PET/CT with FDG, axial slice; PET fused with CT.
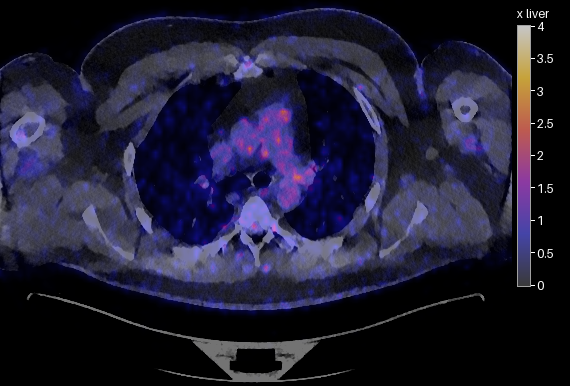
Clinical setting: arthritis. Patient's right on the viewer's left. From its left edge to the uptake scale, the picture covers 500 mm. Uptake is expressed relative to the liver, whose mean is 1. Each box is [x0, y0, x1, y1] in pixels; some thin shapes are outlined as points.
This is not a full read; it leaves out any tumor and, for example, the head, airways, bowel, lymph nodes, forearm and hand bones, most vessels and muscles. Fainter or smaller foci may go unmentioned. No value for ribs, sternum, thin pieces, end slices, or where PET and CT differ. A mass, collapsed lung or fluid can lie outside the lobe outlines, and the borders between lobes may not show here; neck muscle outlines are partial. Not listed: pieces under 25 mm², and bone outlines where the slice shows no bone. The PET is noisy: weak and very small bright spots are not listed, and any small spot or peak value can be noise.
Thoracic level.
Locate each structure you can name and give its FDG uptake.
Structures:
Left lower lobe: [285, 202, 354, 239]; mean uptake 0.4 times the liver's
Right lower lobe: [199, 216, 231, 244]
Left upper lobe: [299, 70, 375, 213]; mean uptake 0.3 times the liver's
Right upper lobe: [133, 81, 240, 244]; mean uptake 0.3 times the liver's
Aorta: [230, 121, 260, 153] and [276, 182, 300, 210]; mean uptake 1.1 times the liver's
Pulmonary artery: [258, 106, 308, 184]; mean uptake 1.1 times the liver's
Left deep back muscles: [261, 246, 296, 271]; mean uptake 0.2 times the liver's
Right deep back muscles: [214, 248, 253, 274]; mean uptake 0.5 times the liver's
Left humerus: [453, 96, 478, 121]; mean uptake 0.4 times the liver's
Right humerus: [9, 111, 45, 147]; mean uptake 0.6 times the liver's
Left scapula: outline 419,203 423,203 426,207 426,218 411,227 409,233 386,256 382,256 382,250 387,250 405,235
Right scapula: outline 89,205 92,205 100,227 112,244 129,251 132,254 131,259 123,258 99,230 90,227 84,221 83,213
Sternum: [233, 56, 261, 77]
Vertebrae (parts of two levels): [239, 197, 272, 227] and [262, 230, 274, 241] and [239, 231, 251, 241] and [276, 240, 292, 252] and [222, 243, 235, 253] and [250, 245, 261, 265]; mean uptake 0.8 times the liver's
Right ribs: [181, 74, 191, 84] and [124, 143, 134, 174] and [137, 208, 151, 231] and outline 236,224 239,226 238,231 213,254 188,259 174,251 174,248 183,246 193,248 215,242 230,234
Left ribs: outline 355,88 373,110 379,132 370,123 358,100 and [366, 183, 379, 209] and outline 275,220 283,230 303,239 316,242 342,237 342,241 337,247 319,253 303,250 274,231 272,225